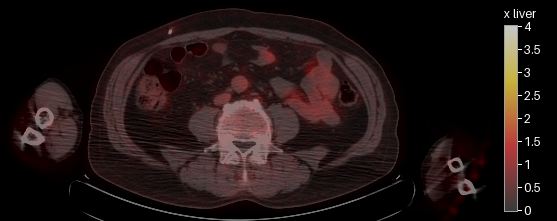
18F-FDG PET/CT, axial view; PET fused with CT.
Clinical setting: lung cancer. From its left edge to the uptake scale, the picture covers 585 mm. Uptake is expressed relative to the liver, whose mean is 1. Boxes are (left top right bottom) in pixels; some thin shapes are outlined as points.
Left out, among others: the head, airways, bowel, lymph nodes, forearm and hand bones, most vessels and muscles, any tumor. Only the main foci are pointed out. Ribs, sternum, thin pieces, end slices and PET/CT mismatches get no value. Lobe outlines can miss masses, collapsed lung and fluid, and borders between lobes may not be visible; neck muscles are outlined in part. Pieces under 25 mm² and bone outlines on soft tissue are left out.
Abdomen.
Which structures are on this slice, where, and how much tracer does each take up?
| Structure | Location | Uptake |
|---|---|---|
| aorta | (231 75 248 92) | mean uptake 0.6 times the liver's |
| inferior vena cava | (214 93 230 104) | - |
| left deep back muscles | (251 156 305 195) | mean uptake 0.3 times the liver's |
| right deep back muscles | (182 157 239 195) | mean uptake 0.3 times the liver's |
| left psoas | (270 106 297 142) | mean uptake 0.2 times the liver's |
| right psoas | (191 107 215 141) | mean uptake 0.2 times the liver's |
| vertebrae (parts of two levels) | (204 103 281 163) and (226 153 238 164) and (250 155 258 162) | mean uptake 0.3 times the liver's |